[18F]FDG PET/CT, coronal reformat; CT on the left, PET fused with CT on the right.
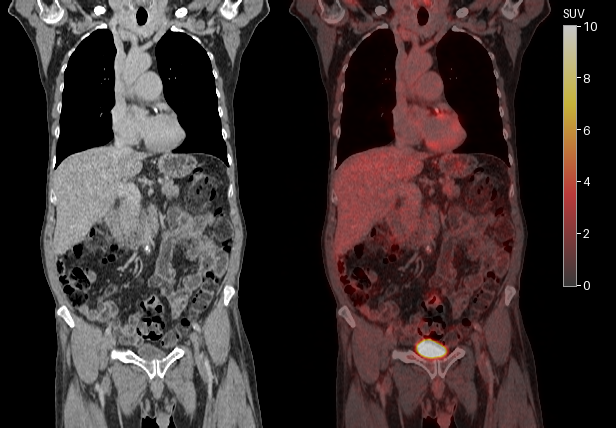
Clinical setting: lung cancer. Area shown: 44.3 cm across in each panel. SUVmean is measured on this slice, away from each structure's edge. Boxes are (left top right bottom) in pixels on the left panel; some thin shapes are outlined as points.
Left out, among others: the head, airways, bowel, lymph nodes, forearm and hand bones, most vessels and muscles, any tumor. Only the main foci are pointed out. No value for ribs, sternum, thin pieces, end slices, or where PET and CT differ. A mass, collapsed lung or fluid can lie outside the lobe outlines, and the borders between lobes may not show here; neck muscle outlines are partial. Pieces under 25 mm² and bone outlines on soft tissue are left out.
The plane lies in the middle of the trunk.
[{"structure": "urinary bladder", "location": "(133 336 167 359)", "uptake": "peak over SUV 10, where the scale ends"}, {"structure": "liver", "location": "(53 146 150 254)", "uptake": "SUVmean about 2.1"}, {"structure": "left lower lobe", "location": "(173 120 228 164)", "uptake": "SUVmean about 0.2"}, {"structure": "right lower lobe", "location": "(55 122 112 166)", "uptake": "SUVmean about 0.2"}, {"structure": "right middle lobe", "location": "(60 98 113 129)", "uptake": "SUVmean about 0.3"}, {"structure": "left upper lobe", "location": "(156 32 218 134)", "uptake": "SUVmean about 0.3"}, {"structure": "right upper lobe", "location": "(62 30 115 106)", "uptake": "SUVmean about 0.3"}, {"structure": "pancreas", "location": "(119 195 138 232) and (161 178 178 198)", "uptake": "SUVmean about 1.9"}, {"structure": "stomach", "location": "(157 154 195 177)", "uptake": "SUVmean about 1.5"}, {"structure": "left thyroid lobe", "location": "(142 0 156 37)", "uptake": "SUVmean about 1.1"}, {"structure": "right thyroid lobe", "location": "(126 11 141 35) and (123 0 127 5)", "uptake": "SUVmean about 1.2"}, {"structure": "myocardium", "location": "outline 162,113 171,113 177,116 183,124 185,138 176,149 158,151 157,149 149,149 144,144 144,137 151,145 156,146 170,145 178,138 179,131 175,124 166,117 160,117 159,115", "uptake": "SUVmean about 1.9"}, {"structure": "left atrium", "location": "(137 115 156 136)", "uptake": "SUVmean about 1.3"}, {"structure": "right atrium", "location": "(111 105 137 144)", "uptake": "SUVmean about 1.3"}, {"structure": "left ventricle", "location": "(145 116 178 145)", "uptake": "SUVmean about 1.9"}, {"structure": "aorta", "location": "(123 51 150 85) and (144 237 150 252)", "uptake": "SUVmean about 1.5"}, {"structure": "left iliac or femoral artery", "location": "(192 323 199 331)"}, {"structure": "left femoral artery", "location": "(204 357 208 367)"}, {"structure": "right external iliac artery", "location": "(104 327 110 333)"}, {"structure": "left external iliac or femoral vein", "location": "(189 330 200 361)"}, {"structure": "right external iliac or femoral vein", "location": "(109 334 115 346)"}, {"structure": "inferior vena cava", "location": "(114 137 131 151)"}, {"structure": "portal and splenic vein", "location": "(116 182 139 200) and (158 178 163 183)", "uptake": "SUVmean about 1.8"}, {"structure": "pulmonary artery", "location": "(133 73 161 98)", "uptake": "SUVmean about 1.5"}, {"structure": "left iliopsoas", "location": "(203 297 228 363)", "uptake": "SUVmean about 0.9"}, {"structure": "right iliopsoas", "location": "(73 319 106 382)", "uptake": "SUVmean about 1.0"}, {"structure": "left pubic bone", "location": "(157 347 183 378)", "uptake": "SUVmean about 1.1"}, {"structure": "left ilium", "location": "(224 285 233 305)", "uptake": "SUVmean about 0.8"}, {"structure": "right pubic bone", "location": "outline 113,349 115,351 127,351 128,349 140,359 148,362 152,360 155,364 155,374 152,378 149,378 147,372 136,363 111,358", "uptake": "SUVmean about 1.3"}, {"structure": "right ilium", "location": "(57 306 73 326)", "uptake": "SUVmean about 0.8"}, {"structure": "left clavicle", "location": "(176 8 186 16)"}, {"structure": "right clavicle", "location": "(94 6 104 14)"}, {"structure": "left humerus", "location": "(220 0 241 18)", "uptake": "SUVmean about 0.5"}, {"structure": "right humerus", "location": "(37 0 62 23)", "uptake": "SUVmean about 0.6"}, {"structure": "right ribs", "location": "(95 24 106 29) and (81 34 89 40) and (68 49 73 55) and (62 64 66 72) and (60 83 63 91) and (57 103 61 112) and (55 128 59 136) and (53 156 55 166) and (50 190 55 202)"}, {"structure": "left ribs", "location": "(171 26 183 31) and (192 36 199 42) and (207 53 211 59) and (212 71 216 78) and (215 88 219 97) and (218 107 221 115) and (222 130 226 140) and (228 154 230 164) and (229 186 231 194)"}]
There is a focus of increased uptake in the lower neck, near the midline (peak SUV 3.7 in this picture), at (142 0 148 5).